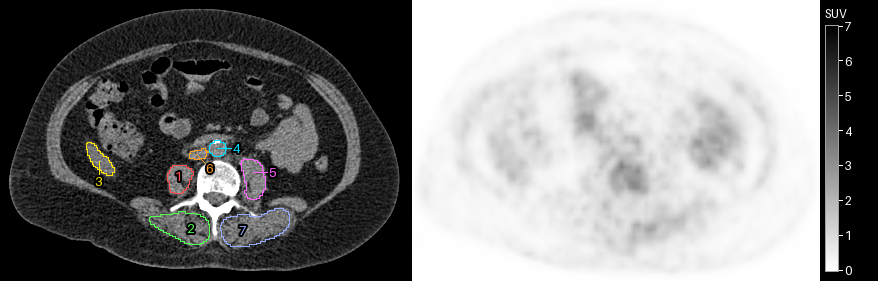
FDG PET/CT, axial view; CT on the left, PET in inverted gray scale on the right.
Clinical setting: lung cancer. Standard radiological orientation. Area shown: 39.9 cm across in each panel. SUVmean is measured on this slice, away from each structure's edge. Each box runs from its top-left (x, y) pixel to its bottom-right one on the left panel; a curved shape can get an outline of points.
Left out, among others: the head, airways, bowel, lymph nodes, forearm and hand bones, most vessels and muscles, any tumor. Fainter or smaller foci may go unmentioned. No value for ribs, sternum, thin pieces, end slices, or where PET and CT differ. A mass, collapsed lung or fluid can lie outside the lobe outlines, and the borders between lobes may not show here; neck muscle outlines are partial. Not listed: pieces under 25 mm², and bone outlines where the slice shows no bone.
The slice passes through the abdomen.
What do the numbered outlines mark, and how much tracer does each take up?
1: right psoas, SUVmean 0.9
2: right deep back muscles, SUVmean 0.9
3: liver, SUVmean 1.4
4: aorta, SUVmean 1.2
5: left psoas, SUVmean 0.9
6: inferior vena cava
7: left deep back muscles, SUVmean 1.4
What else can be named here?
Vertebra: outline (210, 162) (228, 163) (239, 174) (239, 187) (231, 195) (217, 190) (200, 194) (215, 208) (227, 202) (239, 205) (234, 204) (228, 212) (217, 216) (216, 233) (212, 232) (212, 216) (201, 209) (199, 202) (172, 209) (198, 195) (198, 171); SUVmean 2.5